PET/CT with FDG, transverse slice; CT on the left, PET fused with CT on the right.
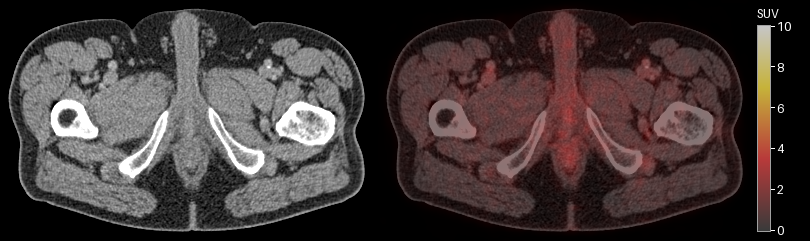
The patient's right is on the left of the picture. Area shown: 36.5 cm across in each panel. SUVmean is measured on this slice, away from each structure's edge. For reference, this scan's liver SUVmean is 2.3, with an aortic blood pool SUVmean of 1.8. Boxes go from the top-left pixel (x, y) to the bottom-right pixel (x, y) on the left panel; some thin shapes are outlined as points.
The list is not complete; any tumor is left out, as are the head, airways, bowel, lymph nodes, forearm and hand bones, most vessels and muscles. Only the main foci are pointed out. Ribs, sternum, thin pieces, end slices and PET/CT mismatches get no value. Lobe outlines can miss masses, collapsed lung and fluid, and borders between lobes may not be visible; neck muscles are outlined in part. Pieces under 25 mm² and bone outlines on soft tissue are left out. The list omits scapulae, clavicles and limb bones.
Pelvic level.
On this slice:
- Left gluteus maximus: (229, 152) to (345, 214); mean SUV 0.6
- Right gluteus maximus: (38, 155) to (153, 213); mean SUV 0.6
- Left iliopsoas muscle: (277, 83) to (300, 105); mean SUV 1.0
- Left pelvic bone: outline (209, 107) (237, 143) (262, 152) (263, 162) (259, 170) (246, 173) (232, 162) (212, 128); mean SUV 0.9
- Right pelvic bone: outline (166, 111) (165, 130) (150, 162) (133, 177) (124, 174) (118, 168) (121, 161) (148, 143) (158, 118); mean SUV 0.8